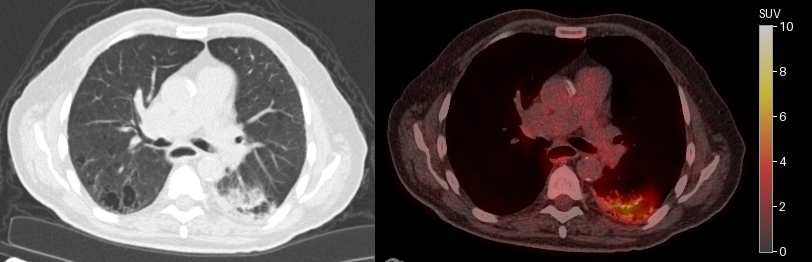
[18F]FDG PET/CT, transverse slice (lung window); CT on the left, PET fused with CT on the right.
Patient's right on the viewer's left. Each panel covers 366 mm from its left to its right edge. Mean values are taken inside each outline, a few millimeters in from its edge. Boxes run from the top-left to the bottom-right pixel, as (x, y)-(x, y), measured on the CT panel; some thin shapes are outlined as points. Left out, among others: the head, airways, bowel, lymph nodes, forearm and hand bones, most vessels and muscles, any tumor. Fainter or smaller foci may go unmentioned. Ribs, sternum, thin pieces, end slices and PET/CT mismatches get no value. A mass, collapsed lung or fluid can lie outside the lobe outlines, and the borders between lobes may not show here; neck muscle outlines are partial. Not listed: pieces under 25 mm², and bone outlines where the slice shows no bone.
Thoracic level.
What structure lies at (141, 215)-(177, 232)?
Right deep back muscles, SUVmean 1.0.
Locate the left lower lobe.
At (228, 168)-(261, 189).
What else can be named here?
Vertebrae (parts of two levels): (169, 167)-(202, 198) and (161, 206)-(203, 221) and (181, 226)-(186, 237); SUVmean 2.1
Left ribs: (301, 89)-(309, 124) and (307, 144)-(314, 164) and (296, 176)-(306, 197) and (263, 206)-(288, 229)
Right scapula: outline (36, 125) (39, 127) (49, 149) (51, 165) (66, 182) (67, 187) (57, 179) (50, 169) (47, 154) (39, 147) (36, 140)
Right lower lobe: outline (166, 158) (172, 166) (162, 189) (149, 205) (136, 211) (149, 197) (155, 173) (159, 169) (159, 164)
Left scapula: outline (336, 157) (339, 157) (339, 161) (330, 176) (322, 182) (311, 196) (301, 201) (304, 195) (317, 186) (323, 170)
Sternum: (176, 26)-(207, 37)
Left deep back muscles: (189, 218)-(225, 235); SUVmean 0.9
Right upper lobe: (67, 35)-(203, 214); SUVmean 0.4
Right ribs: (109, 32)-(132, 44) and (61, 95)-(69, 121) and (59, 136)-(66, 158) and (67, 172)-(80, 194) and (95, 209)-(117, 221)
Aorta: (161, 76)-(192, 109) and (198, 155)-(223, 180); SUVmean 1.8
Pulmonary artery: outline (206, 69) (228, 73) (228, 91) (215, 110) (215, 118) (240, 152) (237, 161) (230, 161) (213, 148) (203, 126) (175, 135) (150, 134) (147, 129) (195, 103) (196, 81) (199, 73); SUVmean 1.8
Left upper lobe: (207, 38)-(306, 195); SUVmean 0.4
A focus of increased uptake lies in the chest, left of the midline, next to a left rib, at (223, 195)-(275, 221); peak SUV 5.7 in this picture.